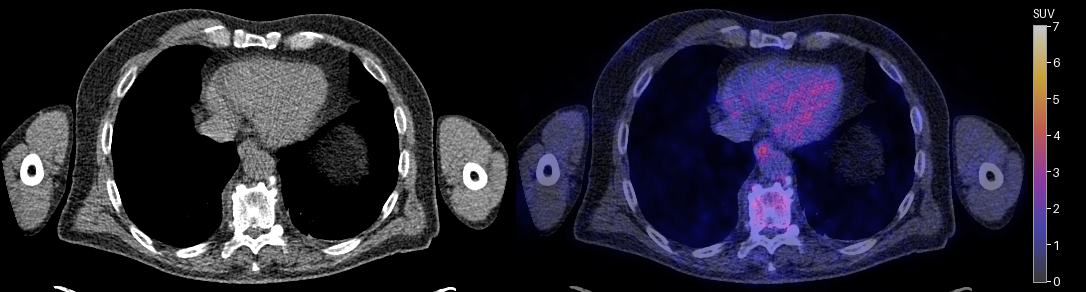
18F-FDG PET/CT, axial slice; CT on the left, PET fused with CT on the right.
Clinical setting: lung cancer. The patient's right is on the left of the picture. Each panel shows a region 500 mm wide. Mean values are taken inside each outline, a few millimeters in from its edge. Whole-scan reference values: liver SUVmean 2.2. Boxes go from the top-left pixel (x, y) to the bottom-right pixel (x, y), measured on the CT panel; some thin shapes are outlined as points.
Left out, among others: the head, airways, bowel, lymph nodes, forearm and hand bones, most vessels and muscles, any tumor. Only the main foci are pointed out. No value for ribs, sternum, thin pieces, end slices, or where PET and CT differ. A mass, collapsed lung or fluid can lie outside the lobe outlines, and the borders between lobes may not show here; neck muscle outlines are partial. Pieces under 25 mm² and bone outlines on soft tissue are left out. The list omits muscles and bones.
Chest.
Structures:
- Lower lobe of the left lung: (277, 98) to (397, 240); mean SUV 0.4, well below the liver
- Lower lobe of the right lung: (112, 90) to (239, 246); mean SUV 0.4, well below the liver
- Middle lobe of the right lung: (129, 46) to (208, 102); mean SUV 0.3, well below the liver
- Upper lobe of the left lung: (351, 55) to (387, 100)
- Heart muscle: (257, 66) to (328, 142); mean SUV 2.0, similar to the liver
- Right atrium: (208, 92) to (233, 120)
- Left ventricle: (295, 73) to (319, 105)
- Right ventricle: (218, 59) to (303, 114); mean SUV 1.6, below the liver
- Aorta: (243, 150) to (274, 177); mean SUV 1.4, below the liver
- IVC: (200, 119) to (236, 142); mean SUV 1.2, below the liver